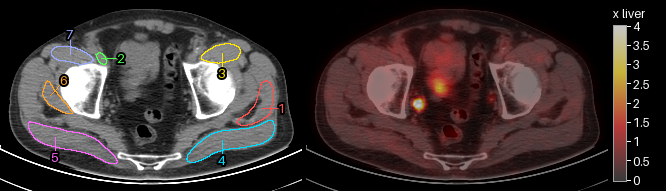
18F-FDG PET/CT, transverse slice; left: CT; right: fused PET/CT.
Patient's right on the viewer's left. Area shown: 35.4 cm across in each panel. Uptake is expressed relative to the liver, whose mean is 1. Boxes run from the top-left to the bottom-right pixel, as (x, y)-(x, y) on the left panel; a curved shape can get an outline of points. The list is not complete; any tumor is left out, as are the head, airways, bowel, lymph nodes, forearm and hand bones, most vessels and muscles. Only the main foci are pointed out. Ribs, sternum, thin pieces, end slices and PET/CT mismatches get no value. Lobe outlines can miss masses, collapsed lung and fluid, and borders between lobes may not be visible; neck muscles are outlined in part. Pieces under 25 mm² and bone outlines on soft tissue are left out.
The slice passes through the pelvis.
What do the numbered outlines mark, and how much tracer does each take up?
1: left gluteus medius, about 0.4 x liver
2: right external iliac or femoral vein
3: left iliopsoas muscle, about 0.5 x liver
4: left gluteus maximus, about 0.3 x liver
5: right gluteus maximus, about 0.5 x liver
6: right gluteus minimus, about 0.5 x liver
7: right iliopsoas muscle, about 0.6 x liver
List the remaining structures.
Left external iliac or femoral artery: (195, 46)-(204, 53)
Right external iliac or femoral artery: (87, 46)-(98, 53)
Left external iliac or femoral vein: (187, 52)-(196, 62)
Right gluteus medius: (18, 74)-(51, 123); about 0.4 x liver
Left gluteus minimus: outline (252, 70) (255, 72) (253, 94) (234, 115) (227, 117) (227, 112) (241, 93); about 0.4 x liver
Left iliac bone and acetabulum: (184, 62)-(234, 118); about 0.3 x liver
Right iliac bone and acetabulum: (61, 64)-(106, 118); about 0.4 x liver
Sacrum: (118, 153)-(180, 169)
Left femur: (205, 72)-(230, 96)
There is increased uptake at (107, 98)-(118, 109) and (129, 81)-(139, 92) (highest among them: peak above the display maximum of 4 x liver).